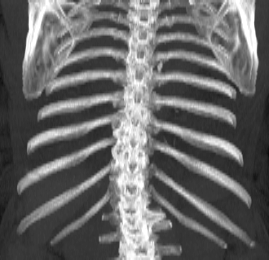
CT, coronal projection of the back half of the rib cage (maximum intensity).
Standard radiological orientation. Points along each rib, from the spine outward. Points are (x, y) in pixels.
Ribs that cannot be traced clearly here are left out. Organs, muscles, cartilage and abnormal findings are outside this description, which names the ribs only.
Right 3rd rib: (114, 3)
Right 4th rib: (115, 17) (95, 18)
Right 5th rib: (114, 33) (92, 32)
Right 6th rib: (112, 52) (90, 54) (69, 61)
Right 7th rib: (110, 74) (89, 75) (67, 81)
Right 8th rib: (107, 98) (86, 102) (65, 107)
Right 9th rib: (105, 120) (83, 128) (62, 133)
Right 10th rib: (103, 144) (81, 156) (60, 164)
Right 11th rib: (101, 174) (79, 189) (59, 201)
Right 12th rib: (101, 203) (83, 220) (65, 232)
Left 3rd rib: (173, 4)
Left 4th rib: (172, 19) (192, 22)
Left 5th rib: (171, 37) (192, 38)
Left 6th rib: (169, 54) (190, 57) (210, 63)
Left 7th rib: (168, 75) (188, 78) (209, 84)
Left 8th rib: (166, 101) (186, 104) (206, 110)
Left 9th rib: (162, 125) (183, 133) (203, 141)
Left 10th rib: (161, 146) (181, 157) (201, 168)
Left 11th rib: (159, 174) (179, 189) (201, 205)
Left 12th rib: (159, 198) (182, 219) (207, 233)